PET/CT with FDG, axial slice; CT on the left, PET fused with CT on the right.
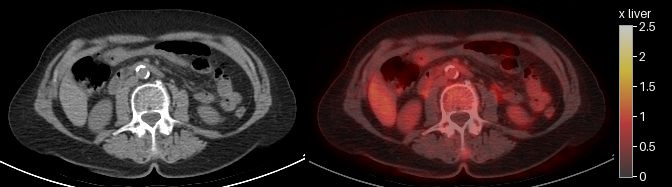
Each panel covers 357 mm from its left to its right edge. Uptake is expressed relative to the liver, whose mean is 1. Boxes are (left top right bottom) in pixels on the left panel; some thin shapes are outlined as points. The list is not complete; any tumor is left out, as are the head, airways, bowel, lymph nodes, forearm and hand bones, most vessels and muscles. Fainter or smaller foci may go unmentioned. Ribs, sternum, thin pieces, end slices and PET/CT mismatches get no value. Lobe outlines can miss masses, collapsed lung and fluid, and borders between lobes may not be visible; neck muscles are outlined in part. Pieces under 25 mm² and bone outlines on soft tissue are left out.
Abdomen.
The left kidney is at (198 105 222 124). Right kidney at (89 100 112 131). The liver is at (59 70 86 126), mean uptake on this slice 0.9 times the whole liver's mean. The aorta is at (136 65 149 78). Inferior vena cava: (126 77 138 86). Left deep back muscles, (159 130 201 160), mean uptake 0.3 times the liver's. Right deep back muscles (105 135 150 161): mean uptake 0.3 times the liver's. The left psoas is at (171 88 187 120), mean uptake 0.3 times the liver's. The right psoas is at (115 89 129 123), mean uptake 0.4 times the liver's. The vertebrae (parts of two levels) are at outline 145,84 161,85 168,102 167,114 177,122 168,133 161,124 157,124 153,132 153,142 151,132 144,127 139,134 129,129 114,134 132,121 132,95 138,87 and (160 127 165 132), mean uptake 0.8 times the liver's.